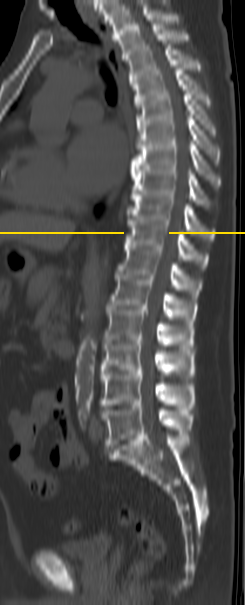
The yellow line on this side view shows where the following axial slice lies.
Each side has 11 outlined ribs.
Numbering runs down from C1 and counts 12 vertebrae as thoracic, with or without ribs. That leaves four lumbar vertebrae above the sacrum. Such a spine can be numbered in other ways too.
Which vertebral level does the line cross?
The slice is at T10.
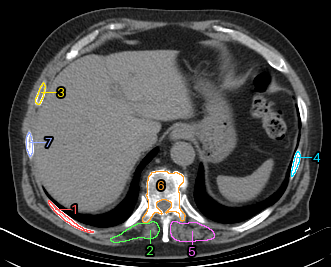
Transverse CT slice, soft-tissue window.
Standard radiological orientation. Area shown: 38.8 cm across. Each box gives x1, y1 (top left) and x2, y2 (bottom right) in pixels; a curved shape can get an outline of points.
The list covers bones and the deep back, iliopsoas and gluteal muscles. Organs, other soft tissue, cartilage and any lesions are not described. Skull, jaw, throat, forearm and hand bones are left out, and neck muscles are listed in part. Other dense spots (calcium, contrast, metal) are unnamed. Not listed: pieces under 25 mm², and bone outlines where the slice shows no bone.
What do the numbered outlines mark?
1: right 9th rib
2: right deep back muscles
3: right 7th rib
4: left 8th rib
5: left deep back muscles
6: T10 vertebra
7: right 8th rib
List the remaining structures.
Part of T9: x1=162 y1=219 x2=168 y2=241
Left 6th rib: x1=274 y1=61 x2=285 y2=70
Left 7th rib: x1=298 y1=98 x2=306 y2=122
Left 9th rib: outline 266,210 270,210 270,212 256,224 240,231 233,229 252,220
Left 10th rib: x1=181 y1=196 x2=205 y2=222
Right 10th rib: x1=124 y1=197 x2=146 y2=226